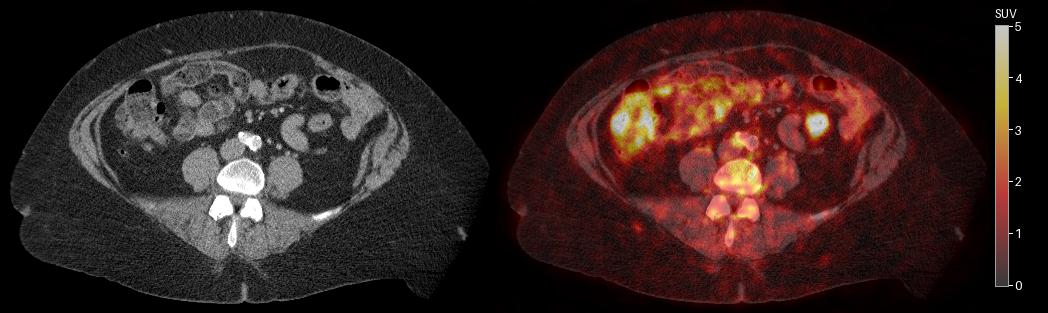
PET/CT with FDG, axial view; CT on the left, PET fused with CT on the right.
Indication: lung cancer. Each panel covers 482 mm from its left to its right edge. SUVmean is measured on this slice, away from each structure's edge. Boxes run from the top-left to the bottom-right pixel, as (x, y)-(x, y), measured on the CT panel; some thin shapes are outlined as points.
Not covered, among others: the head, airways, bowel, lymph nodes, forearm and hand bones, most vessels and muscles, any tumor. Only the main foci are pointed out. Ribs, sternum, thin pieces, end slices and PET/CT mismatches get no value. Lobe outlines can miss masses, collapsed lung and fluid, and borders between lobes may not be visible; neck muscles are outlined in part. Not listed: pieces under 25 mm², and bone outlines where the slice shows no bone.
Lower abdomen, at the iliac crests.
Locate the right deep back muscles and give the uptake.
At (169, 206)-(228, 256); SUVmean 1.1.
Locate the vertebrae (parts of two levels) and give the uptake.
At (218, 158)-(264, 193) and (209, 195)-(228, 218) and (247, 200)-(261, 219) and (216, 202)-(231, 216) and (241, 205)-(255, 218) and (229, 222)-(235, 245); SUVmean 3.1.
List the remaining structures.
Left psoas: (270, 157)-(300, 194); SUVmean 1.4
Inferior vena cava: (221, 140)-(243, 157)
Right psoas: (184, 149)-(217, 188); SUVmean 0.9
Right common iliac artery: (238, 132)-(252, 144)
Left ilium: (310, 206)-(340, 221)
Left common iliac artery: (252, 137)-(260, 148)
Left deep back muscles: (241, 214)-(300, 258); SUVmean 1.1
Further areas of uptake in the abdomen or pelvis: (311, 115)-(328, 134), (115, 113)-(130, 133) and (143, 110)-(155, 134); highest among them: peak above SUV 5, the top of the scale.